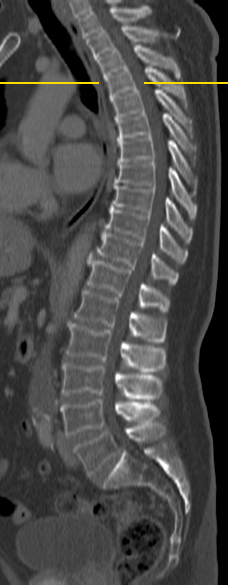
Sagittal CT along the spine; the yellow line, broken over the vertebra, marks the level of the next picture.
The line runs through the body of T4.
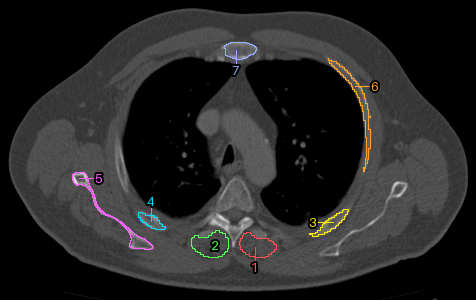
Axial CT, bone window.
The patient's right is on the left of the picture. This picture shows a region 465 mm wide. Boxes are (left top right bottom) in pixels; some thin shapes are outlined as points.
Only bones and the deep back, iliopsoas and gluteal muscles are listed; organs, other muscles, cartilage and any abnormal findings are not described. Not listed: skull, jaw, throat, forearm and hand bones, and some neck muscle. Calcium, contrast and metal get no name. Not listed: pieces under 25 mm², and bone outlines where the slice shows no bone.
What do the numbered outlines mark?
1: left deep back muscles
2: right deep back muscles
3: left 4th rib
4: right 4th rib
5: right scapula
6: left 3rd rib
7: sternum
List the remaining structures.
T4 vertebra: (217 178 251 211) and outline 215,220 221,220 223,226 228,223 232,226 239,226 249,220 253,222 239,233 232,246 229,233 217,225
Part of T5: (217 213 228 225) and (254 230 265 237) and (200 230 211 236) and (240 217 250 223)
Right 3rd rib: (115 141 127 192)
Right 5th rib: (200 208 213 224)
Left scapula: outline 396,181 405,182 407,188 401,196 387,202 383,214 377,220 349,235 342,242 338,254 320,253 350,231 374,219 383,210